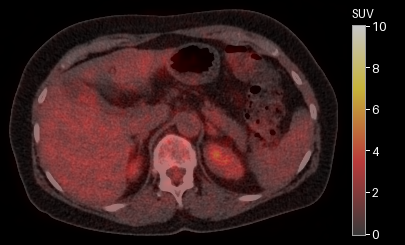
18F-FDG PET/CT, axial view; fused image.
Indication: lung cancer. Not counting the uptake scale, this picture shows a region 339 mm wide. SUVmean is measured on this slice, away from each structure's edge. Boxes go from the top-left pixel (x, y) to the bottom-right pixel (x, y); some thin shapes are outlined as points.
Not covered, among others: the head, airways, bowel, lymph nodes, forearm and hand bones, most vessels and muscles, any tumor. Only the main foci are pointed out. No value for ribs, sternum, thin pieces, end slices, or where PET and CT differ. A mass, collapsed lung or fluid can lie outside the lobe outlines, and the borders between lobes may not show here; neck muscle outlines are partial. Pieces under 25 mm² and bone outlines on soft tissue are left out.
Abdomen.
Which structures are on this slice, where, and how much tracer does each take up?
The left adrenal gland is at (207, 123) to (217, 134). Right adrenal gland: (132, 133) to (147, 151). Gallbladder, (61, 78) to (111, 111), SUVmean 1.8. Left kidney, (204, 143) to (243, 179), SUVmean 3.0. Right kidney: (127, 158) to (141, 180). Liver, (41, 47) to (175, 203), SUVmean 2.0. Pancreas (208, 106) to (246, 149) and (168, 89) to (177, 95): SUVmean 1.5. The spleen is at (249, 109) to (312, 188), SUVmean 1.5. Stomach, (165, 43) to (218, 83), SUVmean 0.7. Aorta, (176, 112) to (201, 135), SUVmean 1.5. The inferior vena cava is at (133, 116) to (160, 134). Portal and splenic vein: (130, 107) to (144, 112) and (202, 109) to (209, 115) and (112, 107) to (117, 112). The left deep back muscles are at (184, 187) to (237, 217), SUVmean 0.8. Right deep back muscles, (121, 192) to (174, 222), SUVmean 1.0. The vertebrae (parts of two levels) are at (155, 135) to (195, 186) and (161, 183) to (192, 205), SUVmean 2.4. Right ribs at (39, 87) to (46, 102) and (35, 123) to (38, 140) and (45, 172) to (61, 189) and (104, 204) to (121, 209). Left ribs at (292, 70) to (300, 83) and (310, 104) to (315, 117) and (298, 150) to (311, 171) and (239, 195) to (261, 200).
Increased uptake in or close to the left kidney lies at (213, 151) to (219, 158); peak SUV 4.7 in this picture.